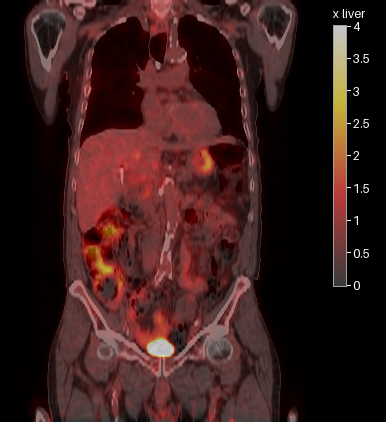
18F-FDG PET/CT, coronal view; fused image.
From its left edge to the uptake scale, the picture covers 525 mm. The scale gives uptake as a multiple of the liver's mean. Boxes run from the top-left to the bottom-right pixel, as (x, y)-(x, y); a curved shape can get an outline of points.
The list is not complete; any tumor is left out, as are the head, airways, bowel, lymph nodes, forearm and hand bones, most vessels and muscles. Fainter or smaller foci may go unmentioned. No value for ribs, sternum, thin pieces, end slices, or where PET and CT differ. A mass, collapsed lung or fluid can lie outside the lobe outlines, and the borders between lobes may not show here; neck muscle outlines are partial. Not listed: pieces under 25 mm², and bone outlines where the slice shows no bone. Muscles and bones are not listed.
The plane lies in the middle of the trunk.
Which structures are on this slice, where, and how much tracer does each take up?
[{"structure": "urinary bladder", "location": "(149, 341)-(174, 355)", "uptake": "peak above 4 times the liver's mean, the top of the scale"}, {"structure": "liver", "location": "(76, 128)-(186, 233)", "uptake": "here 1.0 times the whole liver's mean"}, {"structure": "left lower lobe", "location": "(242, 138)-(246, 143)"}, {"structure": "right lower lobe", "location": "outline (120, 122) (137, 122) (137, 127) (103, 127) (102, 130) (97, 130) (96, 133) (89, 133) (88, 137) (84, 137) (81, 143) (83, 128) (85, 131) (86, 128) (101, 128) (102, 125) (119, 125)"}, {"structure": "right middle lobe", "location": "(83, 88)-(142, 130)", "uptake": "mean uptake 0.3 times the liver's"}, {"structure": "left upper lobe", "location": "(178, 16)-(245, 137)", "uptake": "mean uptake 0.2 times the liver's"}, {"structure": "right upper lobe", "location": "(91, 19)-(148, 93)", "uptake": "mean uptake 0.3 times the liver's"}, {"structure": "pancreas", "location": "(139, 194)-(151, 208) and (178, 169)-(192, 180)"}, {"structure": "stomach", "location": "(186, 147)-(214, 177)", "uptake": "mean uptake 1.5 times the liver's; within 1 cm of its outline or inside it: peak uptake 2.5 times the liver's mean"}, {"structure": "myocardium", "location": "outline (187, 100) (205, 100) (206, 103) (211, 103) (214, 106) (221, 125) (216, 137) (211, 137) (210, 140) (181, 140) (180, 137) (176, 137) (172, 122) (182, 134) (187, 134) (188, 138) (206, 138) (207, 134) (211, 134) (215, 130) (215, 119) (209, 109) (205, 108) (204, 105) (184, 105)"}, {"structure": "right atrium", "location": "(141, 97)-(170, 133)", "uptake": "mean uptake 0.8 times the liver's"}, {"structure": "left ventricle", "location": "(171, 106)-(214, 137)", "uptake": "mean uptake 0.8 times the liver's"}, {"structure": "aorta", "location": "(161, 178)-(178, 240) and (160, 247)-(170, 268) and (166, 47)-(183, 58)", "uptake": "mean uptake 0.8 times the liver's"}, {"structure": "left common iliac artery", "location": "(165, 269)-(171, 277)"}, {"structure": "left external iliac artery", "location": "(195, 319)-(200, 327)"}, {"structure": "right common iliac artery", "location": "(153, 269)-(164, 283)"}, {"structure": "right external iliac artery", "location": "(124, 325)-(128, 333)"}, {"structure": "left external iliac or femoral vein", "location": "(190, 325)-(197, 337)"}, {"structure": "right external iliac or femoral vein", "location": "(127, 331)-(132, 340)"}, {"structure": "inferior vena cava", "location": "(139, 228)-(156, 268) and (142, 125)-(151, 133)", "uptake": "mean uptake 0.6 times the liver's"}, {"structure": "portal and splenic vein", "location": "(127, 159)-(155, 177) and (177, 175)-(180, 180)"}, {"structure": "pulmonary artery", "location": "(155, 66)-(186, 87)", "uptake": "mean uptake 0.7 times the liver's"}]
There is increased uptake outside the named organs at (89, 247)-(112, 274), (104, 225)-(117, 237) and (119, 278)-(121, 287) (brightest of these: peak uptake 3.0 times the liver's mean).